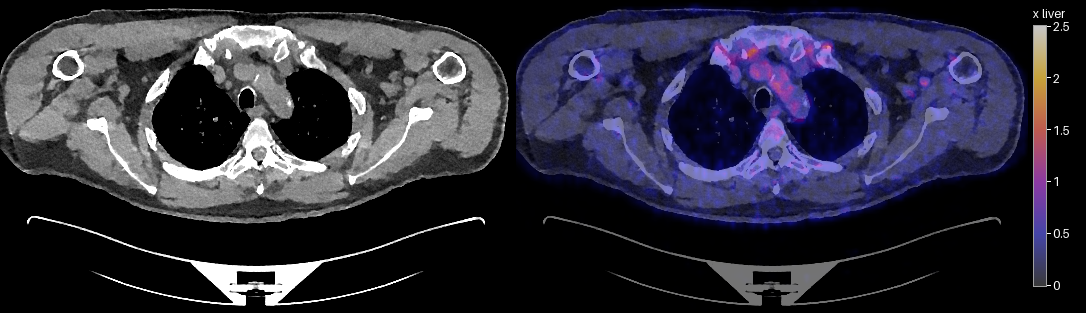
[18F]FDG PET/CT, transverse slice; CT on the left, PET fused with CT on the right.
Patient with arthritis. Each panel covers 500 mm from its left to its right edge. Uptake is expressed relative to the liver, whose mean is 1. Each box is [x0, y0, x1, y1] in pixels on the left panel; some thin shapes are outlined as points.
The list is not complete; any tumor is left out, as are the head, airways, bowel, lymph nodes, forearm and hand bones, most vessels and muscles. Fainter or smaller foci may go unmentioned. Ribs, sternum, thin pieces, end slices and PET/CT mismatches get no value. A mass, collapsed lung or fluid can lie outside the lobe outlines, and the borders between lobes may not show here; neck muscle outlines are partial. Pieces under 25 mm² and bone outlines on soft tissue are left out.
The slice passes through the chest.
Outlined structures:
Upper lobe of the left lung: [275, 67, 354, 160]; about 0.2 x liver
Upper lobe of the right lung: [150, 61, 249, 170]; about 0.2 x liver
Aorta: [252, 75, 292, 118]
Left paraspinal muscles: [264, 168, 294, 190]; about 0.4 x liver
Right paraspinal muscles: [223, 170, 256, 193]; about 0.4 x liver
Left clavicle: [275, 42, 287, 60]
Left humerus: [434, 52, 466, 83]; about 0.3 x liver
Right humerus: [52, 50, 83, 80]; about 0.3 x liver
Left scapula: outline 413,108 429,108 432,111 429,120 413,124 407,131 403,144 386,161 351,183 351,176 358,176 374,167 398,146 404,137 408,116
Right scapula: outline 101,118 105,119 112,150 141,182 155,188 154,193 149,192 126,172 109,149 102,133 89,129 87,122
Sternum: [226, 26, 284, 47]
Vertebrae (parts of two levels): [242, 121, 272, 144] and outline 267,145 275,158 289,165 291,172 269,167 261,175 247,169 234,178 227,176 247,155 245,148 255,147 251,157 261,165 267,157 262,147; about 0.7 x liver
Right ribs: [194, 33, 222, 65] and [146, 69, 168, 102] and [146, 129, 156, 150] and outline 240,151 240,157 225,173 199,181 178,178 164,169 164,163 170,163 188,170 208,170
Left ribs: outline 287,32 309,47 313,46 316,58 325,66 327,72 305,65 and [349, 88, 364, 115] and [341, 134, 359, 155] and outline 274,144 292,157 320,163 325,167 322,170 294,168 278,155